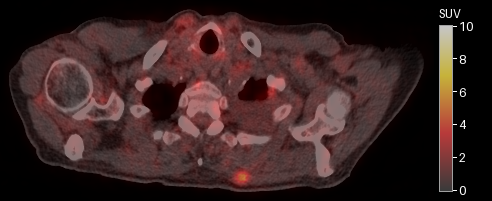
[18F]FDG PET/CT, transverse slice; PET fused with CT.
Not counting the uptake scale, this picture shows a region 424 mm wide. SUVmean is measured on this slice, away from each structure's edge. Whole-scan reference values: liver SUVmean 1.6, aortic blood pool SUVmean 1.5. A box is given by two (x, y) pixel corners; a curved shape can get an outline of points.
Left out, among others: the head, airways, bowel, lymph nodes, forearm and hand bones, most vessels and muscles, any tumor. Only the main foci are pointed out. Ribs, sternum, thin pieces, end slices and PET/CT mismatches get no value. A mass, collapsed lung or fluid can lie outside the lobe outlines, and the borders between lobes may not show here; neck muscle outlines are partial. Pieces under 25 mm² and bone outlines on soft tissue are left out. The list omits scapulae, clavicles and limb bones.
Lower neck and top of the chest.
| Structure | Location | Uptake |
|---|---|---|
| upper lobe of the left lung | (240, 80)-(266, 100) | - |
| upper lobe of the right lung | (144, 85)-(182, 116) | - |
| left paraspinal muscles | (206, 137)-(234, 165) | mean SUV 1.0 |
| right paraspinal muscles | (164, 134)-(196, 164) | mean SUV 0.9 |
| vertebrae (parts of three levels) | (186, 82)-(220, 98) and (187, 100)-(219, 118) and (178, 117)-(199, 136) and (206, 122)-(222, 133) and (163, 132)-(179, 144) and (221, 132)-(236, 145) | mean SUV 1.8 |
| right ribs | (135, 79)-(151, 90) and (179, 94)-(187, 106) and (130, 105)-(150, 116) and (153, 131)-(165, 138) | - |
| left ribs | (267, 77)-(283, 90) and (221, 99)-(227, 107) and (274, 105)-(290, 121) and (236, 134)-(268, 143) | - |
There is a focus of increased uptake in the lower neck or upper chest, left of the midline (SUV up to 5.1 here), at (235, 171)-(249, 183). Focal uptake in the lower neck or upper chest, left of the midline, at (217, 52)-(224, 56): SUV up to 2.9 here. There is a focus of increased uptake in the lower neck or upper chest, right of the midline (SUV up to 2.8 here), at (180, 20)-(189, 23).